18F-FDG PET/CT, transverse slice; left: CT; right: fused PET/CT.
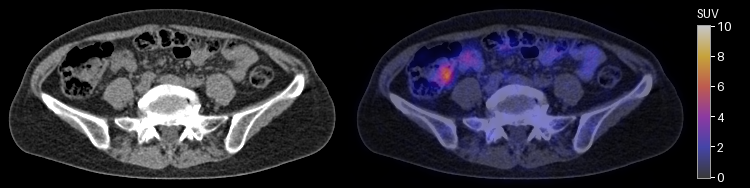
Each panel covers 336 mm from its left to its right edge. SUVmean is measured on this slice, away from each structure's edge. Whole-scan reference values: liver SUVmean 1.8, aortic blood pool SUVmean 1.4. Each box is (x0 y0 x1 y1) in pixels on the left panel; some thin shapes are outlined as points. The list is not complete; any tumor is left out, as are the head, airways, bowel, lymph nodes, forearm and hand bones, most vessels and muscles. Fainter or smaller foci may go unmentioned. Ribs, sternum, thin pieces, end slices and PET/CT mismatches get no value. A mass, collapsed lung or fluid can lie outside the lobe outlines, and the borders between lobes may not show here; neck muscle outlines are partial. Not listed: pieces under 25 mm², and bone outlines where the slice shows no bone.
Level of the iliac crests.
[{"structure": "left iliac artery", "location": "(186 76 204 86)"}, {"structure": "right iliac artery", "location": "(142 72 153 81)"}, {"structure": "left iliac vein", "location": "(160 75 189 86)"}, {"structure": "right iliac vein", "location": "(136 81 149 92)"}, {"structure": "left deep back muscles", "location": "(176 144 219 166)", "uptake": "SUVmean 0.5"}, {"structure": "right deep back muscles", "location": "(113 138 165 166)", "uptake": "SUVmean 0.7"}, {"structure": "left gluteus medius", "location": "outline 288,98 292,101 286,111 255,134 250,134 254,122 263,113 276,102", "uptake": "SUVmean 0.5"}, {"structure": "right gluteus medius", "location": "(63 118 81 129)"}, {"structure": "left psoas", "location": "(205 75 233 103)", "uptake": "SUVmean 0.8"}, {"structure": "right psoas", "location": "(103 78 132 106)", "uptake": "SUVmean 0.7"}, {"structure": "left ilium", "location": "outline 300,72 305,77 302,91 264,111 249,128 239,150 229,153 226,137 234,115 259,108 276,97", "uptake": "SUVmean 1.1"}, {"structure": "right ilium", "location": "outline 42,92 75,111 102,118 107,126 108,148 103,150 95,146 76,120 52,111 42,99", "uptake": "SUVmean 1.0"}, {"structure": "sacrum", "location": "(114 104 228 142)", "uptake": "SUVmean 1.4"}, {"structure": "vertebra", "location": "(140 85 194 105)"}]
There is increased uptake outside the named organs at (92 66 104 82) (peak SUV 6.4 in this picture).